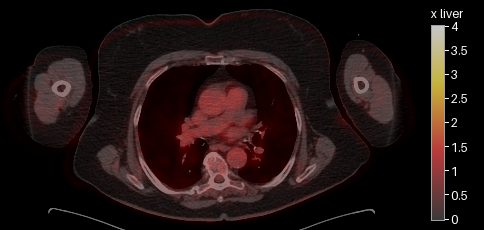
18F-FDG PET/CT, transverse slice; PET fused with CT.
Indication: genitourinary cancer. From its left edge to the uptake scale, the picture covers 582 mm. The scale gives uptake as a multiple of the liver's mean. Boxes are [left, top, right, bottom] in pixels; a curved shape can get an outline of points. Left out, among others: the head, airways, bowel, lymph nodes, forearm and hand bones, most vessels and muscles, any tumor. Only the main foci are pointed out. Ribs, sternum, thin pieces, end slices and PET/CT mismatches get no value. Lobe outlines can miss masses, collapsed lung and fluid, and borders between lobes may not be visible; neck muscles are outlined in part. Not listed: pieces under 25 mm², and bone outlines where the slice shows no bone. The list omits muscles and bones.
Thoracic level.
On this slice:
Lower lobe of the left lung: [238, 148, 291, 182]; about 0.3 x liver
Lower lobe of the right lung: [145, 145, 206, 187]; about 0.4 x liver
Middle lobe of the right lung: [139, 85, 183, 147]; about 0.3 x liver
Upper lobe of the left lung: [226, 67, 295, 149]; about 0.3 x liver
Upper lobe of the right lung: [152, 67, 216, 116] and outline 179,141 179,146 164,150 156,155 145,157 142,151 142,147 150,145 171,148 177,145; about 0.2 x liver
Aorta: [198, 89, 224, 115] and [226, 148, 246, 168]; about 0.9 x liver
Pulmonary artery: outline 234,88 243,89 247,93 240,115 227,121 215,134 186,139 187,130 226,112 228,93; about 0.8 x liver